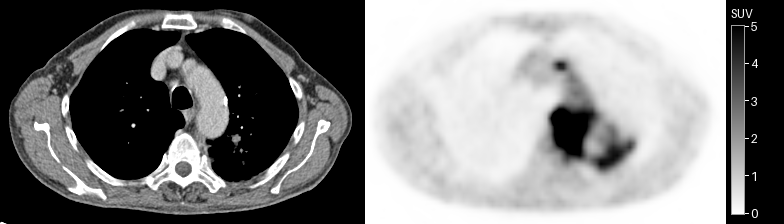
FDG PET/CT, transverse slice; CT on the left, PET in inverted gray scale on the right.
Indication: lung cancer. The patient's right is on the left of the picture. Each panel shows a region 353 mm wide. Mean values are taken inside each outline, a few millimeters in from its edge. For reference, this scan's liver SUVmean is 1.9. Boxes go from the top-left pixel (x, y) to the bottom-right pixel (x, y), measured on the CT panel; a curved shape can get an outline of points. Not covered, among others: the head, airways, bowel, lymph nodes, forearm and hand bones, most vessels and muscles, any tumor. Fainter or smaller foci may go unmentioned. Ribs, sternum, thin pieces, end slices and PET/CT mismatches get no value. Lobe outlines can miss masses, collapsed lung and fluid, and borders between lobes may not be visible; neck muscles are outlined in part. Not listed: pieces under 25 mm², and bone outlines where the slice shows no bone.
The slice passes through the chest.
| Structure | Location | Uptake |
|---|---|---|
| upper lobe of the left lung | (188, 30) to (298, 179) | mean SUV 0.4, well below the liver |
| upper lobe of the right lung | (69, 30) to (184, 178) | mean SUV 0.3, well below the liver |
| aorta | (186, 68) to (227, 135) | mean SUV 2.3 outside the focus, above the liver |
| left paraspinal muscles | (188, 183) to (216, 202) | mean SUV 0.9 |
| right paraspinal muscles | (146, 183) to (179, 202) | mean SUV 1.1 |
| left scapula | outline (320, 120) (328, 122) (328, 128) (317, 136) (312, 152) (307, 159) (298, 168) (288, 173) (281, 181) (278, 191) (273, 192) (272, 189) (282, 178) (309, 153) | - |
| right scapula | outline (35, 123) (48, 125) (50, 145) (57, 158) (87, 186) (100, 189) (104, 198) (96, 193) (77, 193) (70, 189) (75, 185) (75, 180) (52, 155) (46, 133) (37, 130) | - |
| sternum | (163, 14) to (196, 29) | - |
| vertebra | outline (180, 136) (193, 140) (199, 156) (197, 169) (213, 180) (217, 188) (214, 192) (197, 179) (185, 186) (173, 179) (165, 179) (156, 189) (149, 187) (155, 176) (168, 169) (169, 150) | mean SUV 1.2 |
| right ribs | (100, 28) to (125, 50) and (61, 96) to (68, 115) and (66, 128) to (77, 150) and (143, 155) to (166, 182) and (88, 162) to (124, 184) | - |
| left ribs | (225, 22) to (245, 33) and (289, 79) to (301, 98) and (294, 123) to (302, 142) and (251, 156) to (287, 187) and (201, 157) to (225, 186) | - |
An area of increased uptake lies at the edge of the aorta, covering (183, 105) to (228, 162); peak above the display maximum of SUV 5. A focus of increased uptake lies in the left lung field, in or next to the upper lobe of the left lung, at (224, 129) to (269, 171); SUV up to 4.9 here.